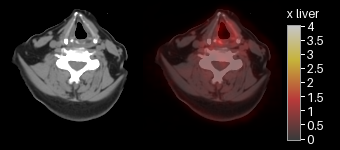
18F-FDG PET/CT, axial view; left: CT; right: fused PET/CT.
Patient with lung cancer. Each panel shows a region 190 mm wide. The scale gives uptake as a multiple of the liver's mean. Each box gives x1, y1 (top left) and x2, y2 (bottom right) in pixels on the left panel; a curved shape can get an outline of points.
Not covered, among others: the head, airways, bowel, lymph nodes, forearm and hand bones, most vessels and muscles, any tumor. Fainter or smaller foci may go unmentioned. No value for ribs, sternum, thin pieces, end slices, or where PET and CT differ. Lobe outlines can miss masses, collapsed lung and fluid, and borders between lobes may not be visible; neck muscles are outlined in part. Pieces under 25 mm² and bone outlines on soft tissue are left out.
Middle of the neck.
On this slice:
Cervical vertebra: x1=56 y1=49 x2=98 y2=82